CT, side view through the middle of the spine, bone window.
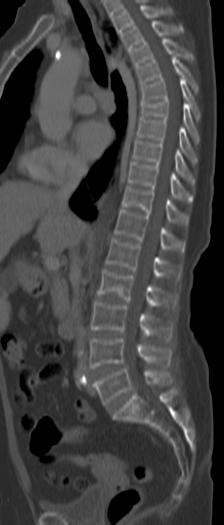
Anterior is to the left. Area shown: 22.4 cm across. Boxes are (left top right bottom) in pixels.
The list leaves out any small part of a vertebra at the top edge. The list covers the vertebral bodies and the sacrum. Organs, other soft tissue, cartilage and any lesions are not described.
The T1 vertebra is at (106 0 120 12) (cut by the top edge). T2: (112 14 131 31). T3 at (123 30 141 46). The T4 vertebra is at (131 46 151 61). The T5 vertebra is at (137 63 158 81). The T6 vertebra is at (142 82 166 100). T7 at (142 102 167 116). T8: (138 120 164 140). The T9 vertebra is at (134 143 161 161). T10 at (129 165 156 185). T11: (123 189 153 209). The T12 vertebra is at (115 210 147 237). The L1 vertebra is at (107 241 139 266). L2: (101 273 131 298). L3: (92 303 125 329). The L4 vertebra is at (90 339 122 365). L5 at (96 370 130 401). Sacrum and coccyx: (112 390 195 515).